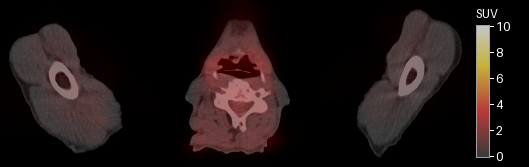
18F-FDG PET/CT, transverse slice; fused image.
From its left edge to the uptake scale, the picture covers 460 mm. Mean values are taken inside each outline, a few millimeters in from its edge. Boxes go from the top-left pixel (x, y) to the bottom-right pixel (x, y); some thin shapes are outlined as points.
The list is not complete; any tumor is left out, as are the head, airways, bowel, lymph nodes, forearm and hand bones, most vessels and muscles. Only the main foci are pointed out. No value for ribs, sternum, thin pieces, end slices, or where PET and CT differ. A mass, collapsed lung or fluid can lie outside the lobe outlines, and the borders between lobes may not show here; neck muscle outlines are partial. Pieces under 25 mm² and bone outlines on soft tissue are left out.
Level of the middle cervical spine.
The left humerus is at (399, 55) to (424, 95), SUVmean about 0.6. Right humerus, (48, 61) to (77, 98), SUVmean about 0.7. The cervical vertebra is at (214, 80) to (267, 130), SUVmean about 1.9.